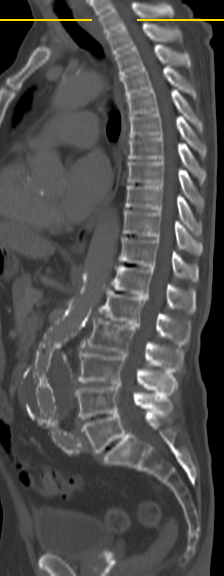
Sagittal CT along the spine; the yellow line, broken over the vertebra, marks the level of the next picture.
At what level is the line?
Level: T1.
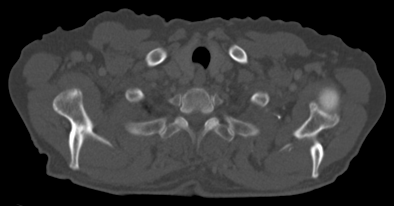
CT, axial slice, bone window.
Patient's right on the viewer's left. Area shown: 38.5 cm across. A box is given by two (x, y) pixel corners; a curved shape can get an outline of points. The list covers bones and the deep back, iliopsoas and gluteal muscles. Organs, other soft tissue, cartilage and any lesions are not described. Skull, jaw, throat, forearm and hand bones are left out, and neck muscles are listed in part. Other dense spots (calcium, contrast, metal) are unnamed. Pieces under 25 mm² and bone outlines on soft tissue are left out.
[{"structure": "T1 vertebra", "location": "(180, 88)-(212, 112) and (189, 127)-(211, 146)"}, {"structure": "part of T2", "location": "(204, 118)-(234, 141) and (161, 116)-(188, 138)"}, {"structure": "left 1st rib", "location": "(250, 93)-(268, 106)"}, {"structure": "left 2nd rib", "location": "(224, 116)-(259, 135)"}, {"structure": "right 1st rib", "location": "(126, 88)-(144, 101)"}, {"structure": "right 2nd rib", "location": "(127, 118)-(167, 135)"}, {"structure": "left clavicle", "location": "(228, 45)-(247, 63)"}, {"structure": "right clavicle", "location": "(145, 48)-(167, 66)"}, {"structure": "left humerus", "location": "(310, 85)-(340, 112)"}, {"structure": "left scapula", "location": "outline (310, 104) (339, 114) (335, 125) (318, 134) (324, 155) (315, 177) (312, 176) (309, 143) (298, 140) (293, 134) (308, 117) and (279, 144)-(290, 151)"}, {"structure": "right scapula", "location": "outline (70, 88) (81, 91) (83, 106) (94, 123) (92, 131) (113, 147) (92, 138) (86, 139) (79, 151) (76, 169) (70, 166) (68, 137) (71, 124) (52, 105) (59, 92)"}, {"structure": "left deep back muscles", "location": "(201, 134)-(229, 163)"}, {"structure": "right deep back muscles", "location": "(160, 133)-(189, 161)"}]